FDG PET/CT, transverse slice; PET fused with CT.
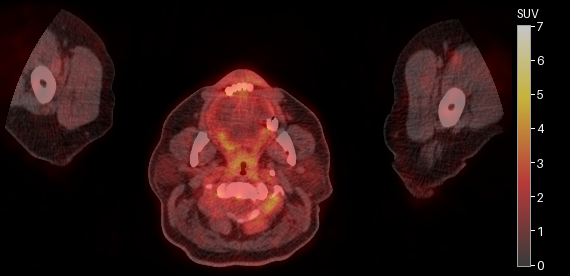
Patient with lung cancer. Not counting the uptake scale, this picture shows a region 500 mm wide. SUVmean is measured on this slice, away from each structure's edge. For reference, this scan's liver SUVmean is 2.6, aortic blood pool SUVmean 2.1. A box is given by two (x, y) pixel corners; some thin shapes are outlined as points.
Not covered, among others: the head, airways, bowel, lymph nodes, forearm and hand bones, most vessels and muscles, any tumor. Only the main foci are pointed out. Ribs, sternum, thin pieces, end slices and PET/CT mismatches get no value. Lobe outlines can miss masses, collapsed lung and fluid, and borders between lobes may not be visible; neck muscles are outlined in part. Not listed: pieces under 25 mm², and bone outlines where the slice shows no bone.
Level of the upper cervical spine.
Left humerus, (439, 87)-(464, 127), SUVmean about 1.1. The right humerus is at (31, 65)-(55, 103), SUVmean about 0.9. Cervical vertebrae (parts of two levels) at (226, 182)-(254, 198) and (258, 183)-(267, 198) and (218, 185)-(223, 196) and (274, 185)-(283, 195) and (248, 211)-(257, 219).
There is a focus of increased uptake at the level of the upper neck, left of the midline, next to the spine (peak SUV 4.2 in this picture), at (265, 196)-(278, 211).